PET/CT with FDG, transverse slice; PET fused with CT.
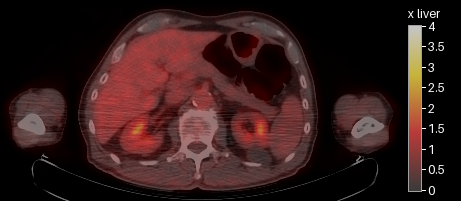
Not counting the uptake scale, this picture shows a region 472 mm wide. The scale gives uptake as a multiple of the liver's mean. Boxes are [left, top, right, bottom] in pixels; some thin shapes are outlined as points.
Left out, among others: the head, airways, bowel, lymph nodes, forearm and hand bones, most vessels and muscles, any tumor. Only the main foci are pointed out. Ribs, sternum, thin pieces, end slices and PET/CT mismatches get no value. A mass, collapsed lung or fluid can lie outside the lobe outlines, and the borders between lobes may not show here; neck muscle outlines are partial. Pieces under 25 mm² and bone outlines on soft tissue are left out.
Abdomen.
[{"structure": "left kidney", "location": "[231, 113, 266, 148]", "uptake": "mean uptake 1.2 times the liver's"}, {"structure": "right kidney", "location": "[120, 115, 162, 154]", "uptake": "mean uptake 1.3 times the liver's"}, {"structure": "liver", "location": "[94, 30, 217, 143]", "uptake": "here 1.0 times the whole liver's mean"}, {"structure": "pancreas", "location": "outline 196,59 211,63 241,95 253,96 271,106 274,111 267,114 244,103 218,88 210,76 184,79 184,74", "uptake": "mean uptake 0.6 times the liver's"}, {"structure": "spleen", "location": "[269, 96, 302, 157]", "uptake": "mean uptake 0.7 times the liver's"}, {"structure": "stomach", "location": "[211, 31, 261, 64] and [207, 41, 212, 48]", "uptake": "mean uptake 0.4 times the liver's"}, {"structure": "aorta", "location": "[191, 89, 211, 105]", "uptake": "mean uptake 0.8 times the liver's"}, {"structure": "inferior vena cava", "location": "[164, 89, 185, 103]", "uptake": "mean uptake 0.9 times the liver's"}, {"structure": "portal and splenic vein", "location": "[168, 81, 178, 86]"}, {"structure": "left deep back muscles", "location": "[202, 158, 260, 184]", "uptake": "mean uptake 0.3 times the liver's"}, {"structure": "right deep back muscles", "location": "[128, 161, 193, 184]", "uptake": "mean uptake 0.4 times the liver's"}, {"structure": "left psoas", "location": "[217, 127, 223, 144]"}, {"structure": "right psoas", "location": "[169, 127, 176, 144]"}, {"structure": "left humerus", "location": "[352, 117, 382, 137]", "uptake": "mean uptake 0.1 times the liver's"}, {"structure": "right humerus", "location": "[18, 113, 44, 133]", "uptake": "mean uptake 0.2 times the liver's"}, {"structure": "vertebra", "location": "[168, 111, 219, 178]", "uptake": "mean uptake 0.6 times the liver's"}, {"structure": "right ribs", "location": "[112, 54, 118, 62] and [100, 73, 107, 83] and [92, 90, 96, 100] and [89, 120, 94, 133] and [110, 154, 119, 163] and [140, 161, 156, 164]"}, {"structure": "left ribs", "location": "[300, 76, 305, 87] and [303, 99, 307, 108] and [305, 123, 309, 132] and [286, 154, 294, 160] and [245, 163, 260, 165]"}]
On PET there is increased uptake at [134, 125, 141, 132], in or next to the right kidney (peak uptake 2.2 times the liver's mean).